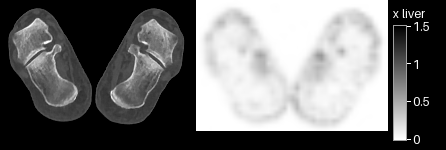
PET/CT with FDG, transverse slice (bone window); left: CT; right: PET, darker meaning more uptake.
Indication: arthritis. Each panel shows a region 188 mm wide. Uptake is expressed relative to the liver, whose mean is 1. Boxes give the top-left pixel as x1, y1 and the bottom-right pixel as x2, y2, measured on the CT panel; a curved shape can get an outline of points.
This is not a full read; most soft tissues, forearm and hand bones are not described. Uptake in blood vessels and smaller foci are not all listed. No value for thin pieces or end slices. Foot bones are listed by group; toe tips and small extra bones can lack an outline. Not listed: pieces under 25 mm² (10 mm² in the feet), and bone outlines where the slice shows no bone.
The slice passes through the ankles or feet.
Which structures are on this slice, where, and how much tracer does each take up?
Outlined structures:
- Left tarsal bones: x1=110 y1=20 x2=175 y2=108; mean uptake 0.1 times the liver's
- Right tarsal bones: x1=13 y1=18 x2=77 y2=106; mean uptake 0.1 times the liver's